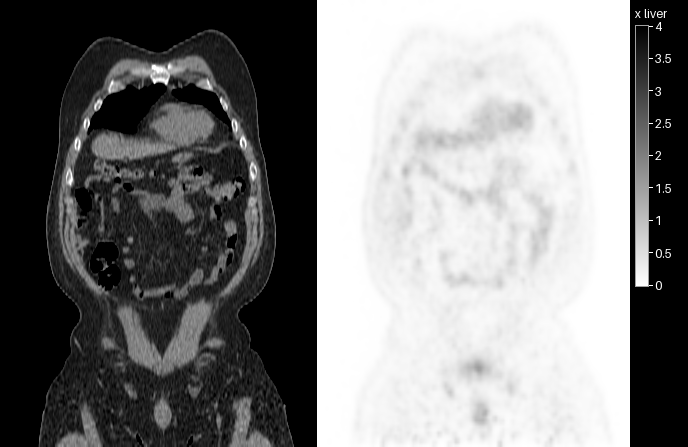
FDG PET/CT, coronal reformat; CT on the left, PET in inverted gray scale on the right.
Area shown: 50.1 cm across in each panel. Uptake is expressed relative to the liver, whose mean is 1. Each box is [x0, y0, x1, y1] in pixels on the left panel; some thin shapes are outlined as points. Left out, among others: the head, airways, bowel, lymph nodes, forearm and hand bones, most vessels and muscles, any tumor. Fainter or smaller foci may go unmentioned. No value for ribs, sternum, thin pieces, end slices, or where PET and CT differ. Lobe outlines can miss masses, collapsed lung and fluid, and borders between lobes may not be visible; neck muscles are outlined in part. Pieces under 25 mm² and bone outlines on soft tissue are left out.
The plane lies in the front part of the trunk.
Structures:
Liver: [92, 134, 173, 158]
Right middle lobe: [90, 94, 159, 130]; mean uptake 0.2 times the liver's
Left upper lobe: outline 190,84 193,84 197,91 209,91 210,94 215,94 219,100 220,108 223,109 230,124 220,118 219,115 216,115 213,109 208,108 204,102 179,99 178,96 172,93 172,91 184,91 185,88 190,87; mean uptake 0.2 times the liver's
Right upper lobe: [113, 84, 164, 99]
Stomach: [172, 153, 193, 162]
Myocardium: [192, 113, 213, 137]
Left ventricle: [202, 125, 207, 130]
Right ventricle: [153, 103, 195, 143]; mean uptake 0.7 times the liver's
Sternum: [151, 66, 169, 83]
Right ribs: [108, 84, 110, 93] and [95, 100, 101, 108] and [84, 119, 89, 127] and [75, 138, 79, 152] and [66, 169, 72, 183]
Left ribs: [208, 84, 212, 90] and [221, 100, 227, 108] and [232, 119, 236, 130] and [240, 138, 245, 149] and [250, 163, 256, 177]